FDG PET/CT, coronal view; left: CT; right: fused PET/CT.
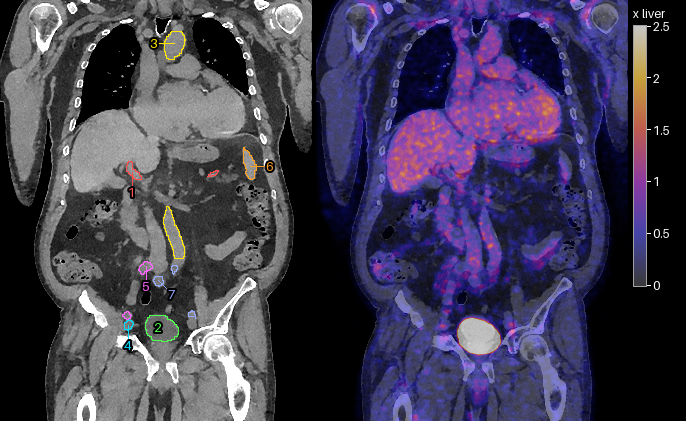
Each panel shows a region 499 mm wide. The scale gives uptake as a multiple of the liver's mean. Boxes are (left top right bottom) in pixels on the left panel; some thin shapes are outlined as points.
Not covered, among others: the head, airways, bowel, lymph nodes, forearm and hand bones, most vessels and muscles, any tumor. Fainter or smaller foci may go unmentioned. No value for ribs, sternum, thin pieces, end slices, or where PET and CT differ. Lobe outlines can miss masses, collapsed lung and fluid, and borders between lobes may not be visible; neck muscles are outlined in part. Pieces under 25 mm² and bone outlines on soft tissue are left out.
The plane lies in the middle of the trunk.
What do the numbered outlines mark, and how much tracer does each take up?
1: portal and splenic vein, mean uptake 0.5 times the liver's
2: urinary bladder, peak above 2.5 times the liver's mean, the top of the scale
3: aorta, mean uptake 0.8 times the liver's
4: right external iliac or femoral vein
5: right iliac artery, mean uptake 0.3 times the liver's
6: spleen
7: left iliac or femoral artery, mean uptake 0.6 times the liver's
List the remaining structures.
Left adrenal gland: (194 187 200 193) and (189 180 191 186)
Gallbladder: (96 176 125 191) and (91 191 94 194); mean uptake 0.3 times the liver's
Liver: (70 109 160 190); mean uptake on this slice 1.1 times the whole liver's mean
Right lower lobe: outline 102,105 117,105 118,108 110,106 109,108 95,111 76,123 79,114
Right middle lobe: (79 76 130 113); mean uptake 0.2 times the liver's
Left upper lobe: (193 17 247 93); mean uptake 0.2 times the liver's
Right upper lobe: (83 22 139 81); mean uptake 0.2 times the liver's
Pancreas: (216 172 237 181); mean uptake 0.2 times the liver's
Stomach: (174 142 218 161); mean uptake 0.6 times the liver's
Myocardium: outline 220,85 231,87 240,96 243,104 243,123 235,133 221,138 206,138 194,133 191,126 204,131 215,131 225,129 235,121 236,107 231,95 226,91 207,94 213,87; mean uptake 1.1 times the liver's
Left atrium: (164 86 203 124); mean uptake 1.1 times the liver's
Right atrium: (133 87 172 133); mean uptake 0.9 times the liver's
Left ventricle: (191 92 235 130); mean uptake 1.1 times the liver's
Left iliac vein: (188 317 196 328)
Left common iliac vein: (154 267 163 273)
Inferior vena cava: (144 206 165 261) and (144 127 158 141); mean uptake 0.7 times the liver's
Pulmonary artery: (165 54 198 75); mean uptake 0.9 times the liver's
Left gluteus medius: (244 292 262 345); mean uptake 0.2 times the liver's
Left gluteus minimus: (232 299 246 348); mean uptake 0.2 times the liver's
Left iliopsoas: (196 281 241 324); mean uptake 0.2 times the liver's
Right iliopsoas: (94 299 123 339) and (89 344 106 379); mean uptake 0.2 times the liver's
Left hip bone around the acetabulum: outline 247,277 253,280 255,285 242,294 232,306 227,322 227,331 211,335 204,346 201,346 199,353 194,353 189,346 185,345 191,332 200,327 212,325 219,311 238,293; mean uptake 0.3 times the liver's
Left pubic bone: (166 361 177 383); mean uptake 0.4 times the liver's
Right acetabulum and pubic bone: outline 120,335 134,335 157,362 157,369 150,377 150,380 146,379 148,367 141,352 135,349 127,350 116,345 117,336; mean uptake 0.5 times the liver's
Right hip bone: outline 82,291 86,292 93,308 105,317 106,324 103,328 96,324 94,314 83,309 80,304 79,297; mean uptake 0.3 times the liver's
Right clavicle: (82 0 88 1)
Left femur: (204 335 249 420); mean uptake 0.3 times the liver's
Right femur: (77 392 95 420); mean uptake 0.3 times the liver's
Left humerus: (275 1 301 33); mean uptake 0.1 times the liver's
Right humerus: (30 0 61 49); mean uptake 0.3 times the liver's
Left scapula: (255 0 268 8) and (271 7 275 25); mean uptake 0.5 times the liver's
Right scapula: (67 1 76 11)
Right ribs: (120 20 131 23) and (102 30 109 34) and (88 44 95 50) and (82 61 87 68) and (77 80 82 86) and (75 97 79 106) and (69 119 75 130) and (63 145 67 155) and (63 175 67 181)
Left ribs: (202 12 213 15) and (222 22 231 26) and (235 37 242 43) and (243 52 248 59) and (247 69 252 75) and (249 85 255 94) and (254 107 260 119) and (260 134 265 144) and (264 160 268 168) and (271 190 274 198)
On PET there is increased uptake at (141 319 183 354), in or next to the urinary bladder (peak above 2.5 times the liver's mean, the top of the scale). The bladder's area of uptake on PET is larger than its outline on the CT.